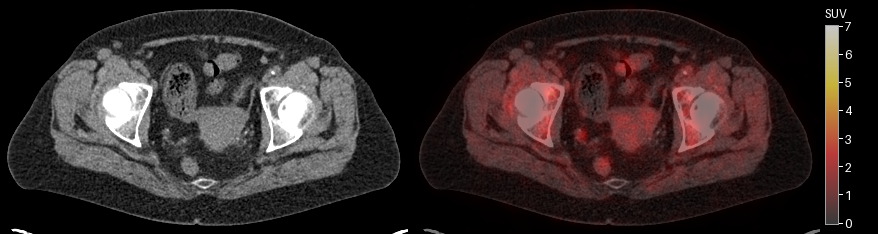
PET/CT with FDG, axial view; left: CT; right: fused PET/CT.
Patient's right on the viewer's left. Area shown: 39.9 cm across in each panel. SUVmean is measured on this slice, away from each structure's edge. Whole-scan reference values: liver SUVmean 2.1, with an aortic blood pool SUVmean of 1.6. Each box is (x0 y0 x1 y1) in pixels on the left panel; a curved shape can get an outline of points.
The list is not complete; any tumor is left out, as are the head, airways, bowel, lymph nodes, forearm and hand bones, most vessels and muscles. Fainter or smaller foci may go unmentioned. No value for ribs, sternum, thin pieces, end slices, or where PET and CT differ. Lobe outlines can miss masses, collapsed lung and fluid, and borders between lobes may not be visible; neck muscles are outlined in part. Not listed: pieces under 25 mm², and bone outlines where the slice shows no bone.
Pelvic level.
Structures:
- Left external iliac or femoral artery: (270 66 280 74)
- Right external iliac or femoral artery: (132 59 141 68)
- Left external iliac or femoral vein: (262 72 271 81)
- Right external iliac or femoral vein: (141 67 149 77)
- Left gluteus maximus: (224 146 351 197); SUVmean about 0.7
- Right gluteus maximus: outline 61,138 108,150 165,176 181,187 181,194 166,197 108,172 67,162 58,151; SUVmean about 0.7
- Left gluteus medius: (319 95 351 148); SUVmean about 1.0
- Right gluteus medius: (52 78 83 137); SUVmean about 0.8
- Left gluteus minimus: (307 86 332 140); SUVmean about 0.9
- Right gluteus minimus: (78 98 108 132); SUVmean about 1.0
- Left iliopsoas: (273 62 312 86); SUVmean about 1.1
- Right iliopsoas: (104 55 138 80); SUVmean about 1.0
- Left hip bone around the acetabulum: (259 86 303 151); SUVmean about 1.7
- Right ilium and acetabulum: (107 82 152 146); SUVmean about 1.5
- Coccyx or lowest sacrum: (193 178 215 188)
- Left femur: (277 90 314 129); SUVmean about 0.6
- Right femur: (101 85 129 116)